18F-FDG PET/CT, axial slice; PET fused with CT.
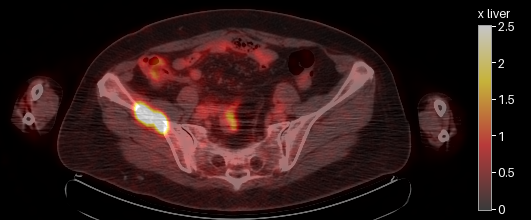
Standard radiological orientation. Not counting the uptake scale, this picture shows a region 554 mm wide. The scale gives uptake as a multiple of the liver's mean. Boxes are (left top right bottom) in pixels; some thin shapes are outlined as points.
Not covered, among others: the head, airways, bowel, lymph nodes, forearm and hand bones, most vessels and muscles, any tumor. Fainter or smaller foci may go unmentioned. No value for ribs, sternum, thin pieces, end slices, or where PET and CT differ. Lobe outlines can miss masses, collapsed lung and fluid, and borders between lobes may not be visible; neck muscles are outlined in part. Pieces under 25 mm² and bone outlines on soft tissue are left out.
Pelvic level.
Structures:
- Left iliac artery: (276 104 281 108)
- Right iliac artery: (197 106 210 109)
- Left iliac vein: (273 108 285 120)
- Right iliac vein: (193 110 206 119)
- Left deep back muscles: (249 181 263 186)
- Right deep back muscles: (207 178 230 187)
- Left gluteus maximus: outline 343,137 352,137 353,142 341,156 298,179 284,180 305,158; mean uptake 0.2 times the liver's
- Right gluteus maximus: outline 122,142 135,144 166,160 195,179 199,185 191,187 130,161 119,149; mean uptake 0.3 times the liver's
- Left gluteus medius: outline 366,87 372,92 367,119 361,125 339,133 304,153 304,145 314,127; mean uptake 0.2 times the liver's
- Right gluteus medius: outline 104,102 116,105 132,119 160,136 167,144 170,155 162,155 108,128 102,117 101,107; mean uptake 0.3 times the liver's
- Left iliopsoas: (274 79 344 115); mean uptake 0.3 times the liver's
- Right iliopsoas: (132 88 198 121); mean uptake 0.3 times the liver's outside the focus
- Left ilium: outline 357,62 365,63 372,70 371,77 313,122 294,164 289,169 282,170 285,143 281,142 281,137 289,123 329,103 340,91; mean uptake 0.4 times the liver's
- Right ilium: (163 121 192 172) and (98 73 139 110); mean uptake 0.5 times the liver's
- Sacrum: (184 123 288 189); mean uptake 0.5 times the liver's
Focal uptake at the edge of the right iliopsoas, at (135 104 166 132): peak above 2.5 times the liver's mean, the top of the scale.